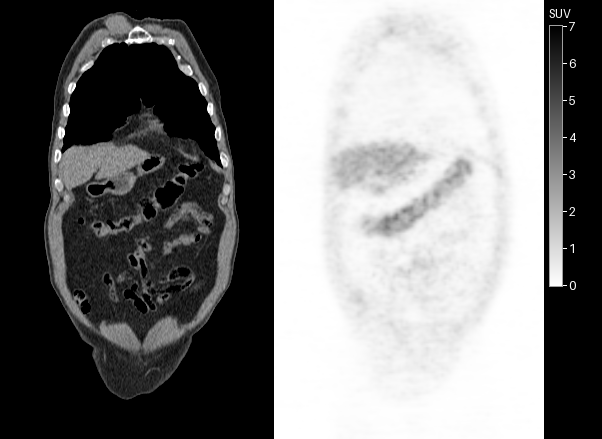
18F-FDG PET/CT, coronal reformat; CT on the left, PET in inverted gray scale on the right.
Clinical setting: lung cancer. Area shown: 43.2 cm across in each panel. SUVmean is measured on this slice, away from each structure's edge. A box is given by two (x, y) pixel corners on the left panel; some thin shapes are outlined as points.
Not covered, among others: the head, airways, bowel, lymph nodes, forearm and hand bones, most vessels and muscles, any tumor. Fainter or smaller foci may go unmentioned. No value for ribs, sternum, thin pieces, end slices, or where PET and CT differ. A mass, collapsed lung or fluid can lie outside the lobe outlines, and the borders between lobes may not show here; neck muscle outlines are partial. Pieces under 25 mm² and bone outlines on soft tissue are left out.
The plane lies in the front part of the trunk.
Outlined structures:
- Liver: (59, 144)-(149, 188); SUVmean about 2.0
- Right middle lobe: (63, 103)-(139, 149); SUVmean about 0.3, well below the liver
- Left upper lobe: (130, 43)-(218, 160); SUVmean about 0.2, well below the liver
- Right upper lobe: (70, 43)-(139, 104); SUVmean about 0.3, well below the liver
- Stomach: (86, 173)-(135, 196) and (137, 156)-(163, 175); SUVmean about 1.1, below the liver
- Sternum: (127, 26)-(149, 42)
- Right ribs: (81, 62)-(92, 70) and (68, 83)-(75, 93) and (64, 105)-(68, 115) and (58, 128)-(64, 138) and (54, 150)-(60, 162) and (55, 178)-(57, 183)
- Left ribs: (198, 84)-(205, 95) and (208, 103)-(211, 115) and (214, 128)-(219, 140) and (220, 154)-(227, 162)